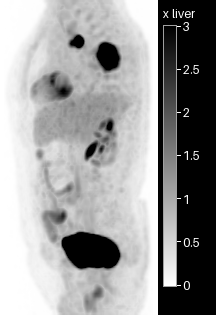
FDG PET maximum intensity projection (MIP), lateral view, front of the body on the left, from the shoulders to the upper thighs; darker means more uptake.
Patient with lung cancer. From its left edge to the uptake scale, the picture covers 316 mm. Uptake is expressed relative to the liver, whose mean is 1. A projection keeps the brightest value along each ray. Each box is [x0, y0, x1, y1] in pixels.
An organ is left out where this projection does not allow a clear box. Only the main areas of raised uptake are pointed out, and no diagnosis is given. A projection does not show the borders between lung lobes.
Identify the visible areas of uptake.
[{"structure": "heart", "location": "[30, 64, 94, 108]", "uptake": "peak above 3 times the liver's mean, the top of the scale"}, {"structure": "liver", "location": "[31, 90, 131, 153]", "uptake": "projected value about 1.1 x the liver's mean"}, {"structure": "urinary bladder", "location": "[59, 232, 120, 270]", "uptake": "peak above 3 times the liver's mean, the top of the scale"}, {"structure": "kidney region", "location": "[85, 112, 120, 173]", "uptake": "peak above 3 times the liver's mean, the top of the scale"}]
Focal uptake at the level of the chest, at [67, 34, 84, 50]: peak above 3 times the liver's mean, the top of the scale. An area of increased uptake lies at the level of the chest, covering [92, 43, 120, 73]; peak above 3 times the liver's mean, the top of the scale.
Further increased uptake at [55, 212, 65, 223] (peak uptake 2.6 times the liver's mean) lies outside the named organs, though on this projection it may overlap them.